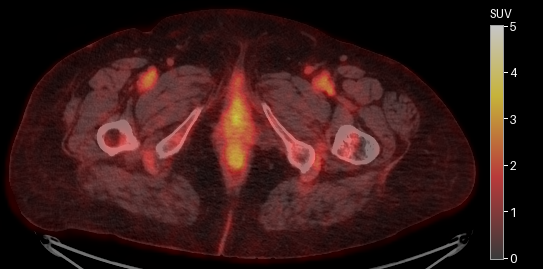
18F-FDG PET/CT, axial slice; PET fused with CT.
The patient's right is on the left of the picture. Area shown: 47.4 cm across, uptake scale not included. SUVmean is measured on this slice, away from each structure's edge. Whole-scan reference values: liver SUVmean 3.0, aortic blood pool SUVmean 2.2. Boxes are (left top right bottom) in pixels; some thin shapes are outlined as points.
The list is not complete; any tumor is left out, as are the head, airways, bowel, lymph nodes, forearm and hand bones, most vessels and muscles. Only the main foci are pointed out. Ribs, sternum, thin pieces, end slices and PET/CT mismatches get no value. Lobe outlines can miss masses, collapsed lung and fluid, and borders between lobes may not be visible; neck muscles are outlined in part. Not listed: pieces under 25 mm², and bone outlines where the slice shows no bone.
Pelvis.
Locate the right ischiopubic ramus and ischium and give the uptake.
Outline 198,107 201,110 178,150 159,157 156,146; mean SUV 1.3.
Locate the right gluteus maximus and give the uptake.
At (85 166 195 221); mean SUV 0.6.
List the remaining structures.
Right femur: (97 119 139 155); mean SUV 1.1
Left gluteus maximus: (263 174 380 229); mean SUV 0.6
Left ischiopubic ramus and ischium: outline 262,103 289,134 312,147 314,160 305,172 290,162 285,146 263,112; mean SUV 1.2
Left iliopsoas muscle: (335 105 351 126); mean SUV 0.8
Left femur: (332 124 379 164); mean SUV 0.9